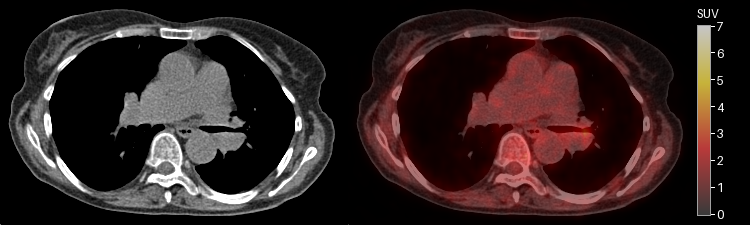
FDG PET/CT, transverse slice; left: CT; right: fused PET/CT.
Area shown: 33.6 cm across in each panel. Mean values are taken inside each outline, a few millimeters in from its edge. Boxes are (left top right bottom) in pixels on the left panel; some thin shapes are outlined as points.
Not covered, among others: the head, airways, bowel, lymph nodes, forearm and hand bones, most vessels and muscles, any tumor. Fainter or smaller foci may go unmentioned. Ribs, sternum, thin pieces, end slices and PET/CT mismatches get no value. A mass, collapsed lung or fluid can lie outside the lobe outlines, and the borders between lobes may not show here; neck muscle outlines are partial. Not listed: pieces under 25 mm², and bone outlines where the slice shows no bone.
The slice passes through the chest.
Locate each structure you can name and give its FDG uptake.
On this slice:
- Left lower lobe: (196 152 252 193); SUVmean 0.5
- Right lower lobe: (51 107 162 189); SUVmean 0.4
- Right middle lobe: (96 106 119 116)
- Left upper lobe: (196 37 293 185); SUVmean 0.4
- Right upper lobe: (50 37 184 109); SUVmean 0.3
- Aorta: (159 52 193 88) and (185 132 216 163); SUVmean 1.5
- Pulmonary artery: (137 61 227 122) and (230 138 236 146); SUVmean 1.4
- Left deep back muscles: (173 187 204 206); SUVmean 0.9
- Right deep back muscles: (130 186 162 203); SUVmean 1.2
- Left scapula: (269 147 316 194)
- Right scapula: (27 127 53 164)
- Sternum: (160 28 192 38)
- Vertebrae (parts of two levels): (146 134 197 194) and (165 191 170 200); SUVmean 2.1
- Right ribs: (103 32 121 39) and (57 57 75 69) and (45 86 53 100) and (45 113 52 137) and (57 157 87 191)
- Left ribs: (237 40 262 60) and (282 87 293 102) and (296 117 301 131) and (276 149 292 177) and (205 189 255 203)